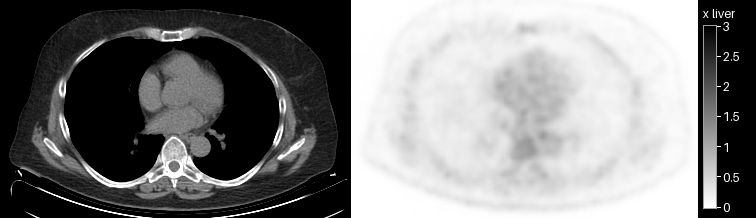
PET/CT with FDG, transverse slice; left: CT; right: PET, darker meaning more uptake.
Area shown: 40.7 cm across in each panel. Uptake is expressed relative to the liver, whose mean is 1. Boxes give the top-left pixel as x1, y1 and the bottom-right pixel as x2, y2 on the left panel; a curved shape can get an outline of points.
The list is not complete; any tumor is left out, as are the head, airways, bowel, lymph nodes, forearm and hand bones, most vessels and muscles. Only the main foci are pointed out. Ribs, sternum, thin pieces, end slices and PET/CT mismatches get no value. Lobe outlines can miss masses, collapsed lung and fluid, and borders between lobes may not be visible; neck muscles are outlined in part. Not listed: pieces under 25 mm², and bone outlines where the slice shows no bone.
The slice passes through the chest.
| Structure | Location | Uptake |
|---|---|---|
| lower lobe of the left lung | x1=195 y1=113 x2=278 y2=180 | about 0.2 x liver |
| lower lobe of the right lung | x1=65 y1=99 x2=163 y2=181 | about 0.3 x liver |
| middle lobe of the right lung | x1=65 y1=37 x2=171 y2=117 | about 0.2 x liver |
| upper lobe of the left lung | x1=174 y1=38 x2=278 y2=124 | about 0.2 x liver |
| heart muscle | x1=187 y1=73 x2=221 y2=109 | about 0.8 x liver |
| left atrium | x1=154 y1=105 x2=202 y2=133 | about 0.8 x liver |
| right atrium | x1=137 y1=71 x2=160 y2=110 | about 0.8 x liver |
| left ventricle | x1=187 y1=90 x2=191 y2=98 | - |
| right ventricle | x1=163 y1=54 x2=202 y2=83 | about 0.7 x liver |
| aorta | x1=161 y1=82 x2=185 y2=104 and x1=190 y1=136 x2=210 y2=156 | about 0.8 x liver |
| left paraspinal muscles | x1=178 y1=178 x2=206 y2=192 | - |
| right paraspinal muscles | x1=143 y1=177 x2=170 y2=191 | about 0.5 x liver |
| left scapula | x1=279 y1=140 x2=303 y2=158 | - |
| right scapula | x1=44 y1=138 x2=60 y2=154 | - |
| sternum | x1=160 y1=31 x2=184 y2=40 | - |
| vertebrae (parts of two levels) | x1=149 y1=137 x2=199 y2=182 and x1=171 y1=178 x2=176 y2=186 | about 1.1 x liver |
| right ribs | x1=76 y1=43 x2=99 y2=63 and x1=59 y1=81 x2=64 y2=97 and x1=59 y1=115 x2=69 y2=140 and outline 85,165 111,182 131,182 144,175 146,175 146,178 144,181 130,186 109,186 95,178 86,169 | - |
| left ribs | x1=262 y1=64 x2=277 y2=86 and x1=279 y1=99 x2=285 y2=113 and x1=273 y1=127 x2=282 y2=146 and outline 258,164 261,164 250,177 236,185 218,185 205,180 206,176 218,181 231,181 241,177 | - |